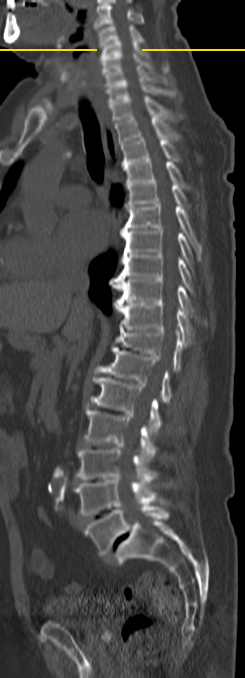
The yellow line on this side view shows where the following axial slice lies.
The line crosses the C4 vertebral body.
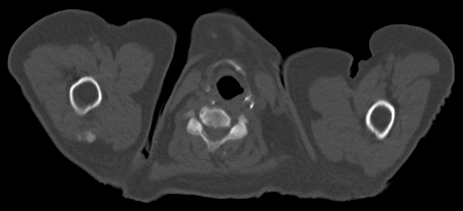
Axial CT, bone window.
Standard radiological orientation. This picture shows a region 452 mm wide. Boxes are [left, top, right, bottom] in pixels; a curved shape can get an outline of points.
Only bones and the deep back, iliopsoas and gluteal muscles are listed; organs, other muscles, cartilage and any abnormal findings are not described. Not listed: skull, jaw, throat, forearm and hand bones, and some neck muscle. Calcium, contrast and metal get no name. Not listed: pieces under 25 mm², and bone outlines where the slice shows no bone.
| Structure | Location |
|---|---|
| C4 vertebra | [200, 108, 230, 127] and outline 188,126 200,129 209,142 217,142 229,132 247,129 247,133 234,139 228,139 214,150 209,150 208,143 204,141 203,137 188,131 and [238, 115, 247, 122] and [186, 111, 193, 116] |
| part of C5 | [231, 120, 245, 131] and [188, 117, 202, 128] |
| left humerus | [366, 98, 394, 140] |
| right humerus | [69, 76, 101, 115] |
| right scapula | [76, 131, 95, 141] |